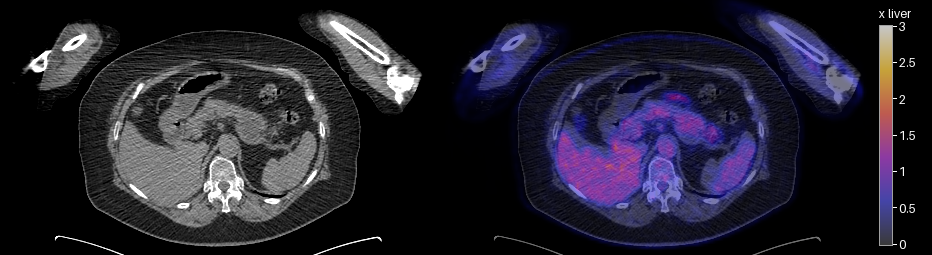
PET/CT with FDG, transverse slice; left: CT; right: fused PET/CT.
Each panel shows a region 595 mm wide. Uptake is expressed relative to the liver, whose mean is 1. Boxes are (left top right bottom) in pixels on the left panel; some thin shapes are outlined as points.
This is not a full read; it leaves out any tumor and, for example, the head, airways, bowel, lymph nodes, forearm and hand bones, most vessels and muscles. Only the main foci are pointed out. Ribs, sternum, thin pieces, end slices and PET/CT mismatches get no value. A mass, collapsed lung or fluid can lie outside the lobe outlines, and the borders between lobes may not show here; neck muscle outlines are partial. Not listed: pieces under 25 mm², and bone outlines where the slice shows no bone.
The slice passes through the abdomen.
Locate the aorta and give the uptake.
At (219 137 237 157); mean uptake 0.9 times the liver's.
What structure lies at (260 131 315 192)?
Spleen, mean uptake 0.7 times the liver's.
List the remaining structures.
Liver: (119 121 201 201); mean uptake on this slice 1.0 times the whole liver's mean
Left humerus: (389 77 405 102); mean uptake 0.2 times the liver's
Right ribs: (114 121 119 139) and (130 184 145 197) and (204 184 208 191) and (177 203 188 207)
Portal and splenic vein: outline 237,126 242,134 250,140 254,141 258,136 264,136 271,144 287,145 289,150 284,150 278,146 275,150 271,150 261,142 248,143 238,135 and (191 130 201 140)
Inferior vena cava: (198 142 208 156)
Right deep back muscles: (173 200 220 223); mean uptake 0.2 times the liver's
Vertebrae (parts of two levels): (207 158 240 201) and (222 193 235 211); mean uptake 0.7 times the liver's
Stomach: (165 72 232 119); mean uptake 0.2 times the liver's
Gallbladder: (132 107 142 117)
Pancreas: (187 99 265 140); mean uptake 0.9 times the liver's
Left ribs: (308 97 313 99) and (319 122 324 135) and (305 169 316 184) and (239 181 243 189) and (265 199 279 202)
Left deep back muscles: (231 196 273 219); mean uptake 0.3 times the liver's
Left lower lobe: (270 196 278 197)